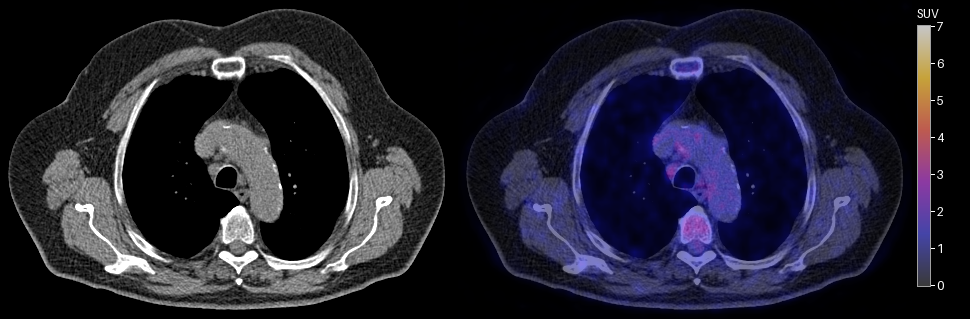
FDG PET/CT, transverse slice; left: CT; right: fused PET/CT.
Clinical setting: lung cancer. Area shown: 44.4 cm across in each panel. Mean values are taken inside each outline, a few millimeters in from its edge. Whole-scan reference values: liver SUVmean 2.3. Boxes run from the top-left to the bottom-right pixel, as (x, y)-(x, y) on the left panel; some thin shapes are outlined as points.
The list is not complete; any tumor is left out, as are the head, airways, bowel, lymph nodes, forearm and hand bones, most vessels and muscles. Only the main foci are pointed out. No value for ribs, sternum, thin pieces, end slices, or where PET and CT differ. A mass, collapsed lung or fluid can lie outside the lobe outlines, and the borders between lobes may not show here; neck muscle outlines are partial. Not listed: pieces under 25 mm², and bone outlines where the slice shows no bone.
The slice passes through the chest.
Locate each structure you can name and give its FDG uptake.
Left lower lobe, (263, 217)-(333, 259), SUVmean 0.5, well below the liver. The left upper lobe is at (238, 69)-(347, 245) and (269, 246)-(277, 252), SUVmean 0.5, well below the liver. Right upper lobe (123, 77)-(237, 256): SUVmean 0.5, well below the liver. Aorta (218, 125)-(282, 221): SUVmean 1.5, below the liver. The left deep back muscles are at (244, 262)-(277, 284), SUVmean 0.6. Right deep back muscles (197, 260)-(233, 282): SUVmean 0.7. Left scapula at outline (385, 196) (389, 196) (391, 200) (377, 212) (376, 227) (370, 237) (362, 246) (346, 256) (345, 268) (330, 268) (326, 271) (325, 267) (328, 264) (339, 260) (369, 234) (374, 224) (376, 200). Right scapula: outline (77, 204) (93, 207) (93, 226) (119, 252) (145, 260) (155, 272) (137, 266) (118, 273) (106, 270) (117, 256) (110, 245) (92, 230) (89, 214) (77, 210). Sternum at (212, 56)-(244, 77). The vertebra is at (223, 206)-(253, 242) and (218, 251)-(257, 272), SUVmean 2.2. Right ribs at outline (149, 86) (134, 114) (123, 144) (120, 163) (123, 188) (121, 201) (116, 190) (118, 149) (131, 114) and (129, 231)-(169, 260). Left ribs at outline (305, 74) (317, 85) (336, 110) (348, 140) (347, 144) (340, 135) (329, 108) (312, 83) (306, 79) and (343, 176)-(356, 221) and outline (325, 250) (317, 262) (294, 268) (275, 266) (262, 254) (278, 260) (294, 262) (313, 259).